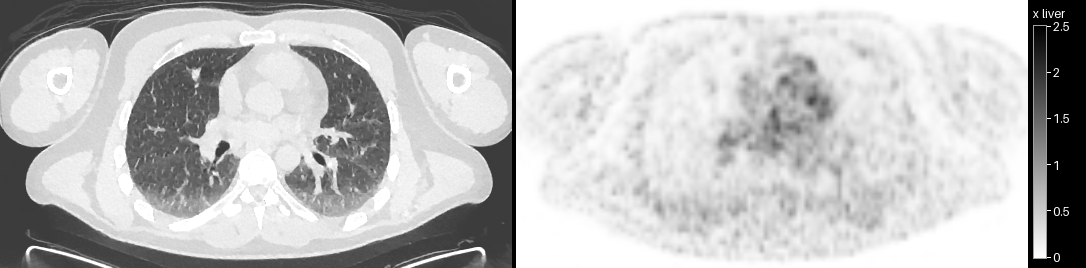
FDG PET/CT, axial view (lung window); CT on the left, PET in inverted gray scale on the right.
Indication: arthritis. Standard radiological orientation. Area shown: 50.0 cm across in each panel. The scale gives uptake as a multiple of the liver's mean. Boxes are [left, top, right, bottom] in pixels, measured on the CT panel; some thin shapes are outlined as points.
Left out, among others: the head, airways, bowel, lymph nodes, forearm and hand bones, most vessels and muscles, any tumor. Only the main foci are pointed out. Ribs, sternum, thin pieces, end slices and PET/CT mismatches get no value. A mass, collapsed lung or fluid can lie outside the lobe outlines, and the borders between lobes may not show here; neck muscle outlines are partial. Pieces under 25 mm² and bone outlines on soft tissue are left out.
The slice passes through the chest.
On this slice:
Left lower lobe: [285, 152, 380, 217]; mean uptake 0.5 times the liver's
Right lower lobe: [130, 150, 238, 218]; mean uptake 0.3 times the liver's
Right middle lobe: [124, 72, 221, 171]; mean uptake 0.2 times the liver's
Left upper lobe: [293, 46, 390, 181]; mean uptake 0.3 times the liver's
Right upper lobe: [149, 46, 249, 77]; mean uptake 0.2 times the liver's
Myocardium: [288, 82, 320, 110]
Left atrium: [234, 114, 291, 141]; mean uptake 1.1 times the liver's
Right atrium: [218, 71, 240, 107]; mean uptake 0.8 times the liver's
Right ventricle: [255, 51, 303, 87]; mean uptake 0.8 times the liver's
Aorta: [245, 83, 281, 114] and [276, 146, 300, 169]; mean uptake 0.8 times the liver's
Left deep back muscles: [264, 208, 310, 240]; mean uptake 0.3 times the liver's
Right deep back muscles: [206, 210, 254, 238]; mean uptake 0.4 times the liver's
Left humerus: [447, 64, 470, 92]; mean uptake 0.1 times the liver's
Right humerus: [46, 66, 71, 94]; mean uptake 0.2 times the liver's
Sternum: [240, 31, 274, 44]
Vertebrae (parts of two levels): [239, 150, 275, 177] and [264, 187, 289, 215] and [226, 189, 252, 217] and [255, 209, 263, 229]
Right ribs: [155, 44, 180, 67] and [120, 101, 131, 127] and [115, 145, 125, 166] and [118, 173, 131, 193] and outline 237,182 242,188 223,211 191,229 172,230 167,227 207,210 229,194 and [134, 201, 151, 220]
Left ribs: [333, 41, 367, 67] and [388, 101, 397, 130] and [388, 154, 399, 178] and outline 278,182 294,200 316,216 317,220 311,221 301,217 275,190 275,184 and [375, 188, 390, 207] and [345, 213, 367, 229]